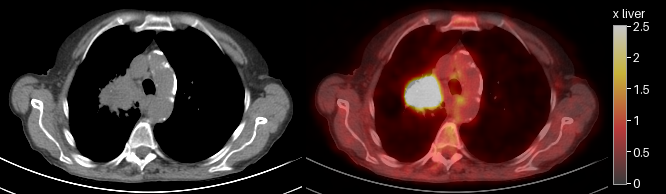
18F-FDG PET/CT, axial view; CT on the left, PET fused with CT on the right.
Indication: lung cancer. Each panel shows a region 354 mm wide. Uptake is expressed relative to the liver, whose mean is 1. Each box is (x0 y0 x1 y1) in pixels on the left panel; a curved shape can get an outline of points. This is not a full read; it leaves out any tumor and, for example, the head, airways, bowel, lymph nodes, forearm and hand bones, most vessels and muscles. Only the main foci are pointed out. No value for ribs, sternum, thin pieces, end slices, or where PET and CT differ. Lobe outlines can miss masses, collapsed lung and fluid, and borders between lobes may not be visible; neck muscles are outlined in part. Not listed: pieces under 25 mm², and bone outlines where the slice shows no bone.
Thoracic level.
| Structure | Location | Uptake |
|---|---|---|
| left lower lobe | outline 157,124 174,141 199,159 183,162 169,155 155,136 154,129 | - |
| right lower lobe | (77 118 138 160) | mean uptake 0.3 times the liver's |
| left upper lobe | (155 28 244 159) | mean uptake 0.2 times the liver's |
| right upper lobe | (68 27 154 141) | mean uptake 0.3 times the liver's |
| aorta | (148 51 173 122) | mean uptake 0.8 times the liver's |
| left deep back muscles | (146 160 167 173) | - |
| right deep back muscles | (116 163 137 175) | - |
| left scapula | outline 258,117 263,117 266,119 266,121 264,123 260,123 257,125 255,129 254,137 249,143 243,146 240,149 234,151 227,158 226,162 230,168 228,169 216,169 212,171 209,170 212,166 219,164 231,151 238,149 251,139 254,133 255,121 | - |
| right scapula | outline 33,99 42,102 42,125 56,141 62,153 72,160 71,163 60,158 58,146 40,126 40,111 33,106 31,102 | - |
| sternum | (137 18 173 30) | - |
| vertebrae (parts of two levels) | (129 122 153 148) and (129 153 136 157) and (128 155 155 169) | mean uptake 1.1 times the liver's |
| right ribs | (83 18 122 59) and (64 102 67 117) and (65 131 73 145) and (111 145 129 165) and (76 156 93 166) | - |
| left ribs | (194 21 219 47) and (245 93 248 109) and (233 124 243 139) and (153 145 162 156) and (206 149 226 164) | - |
There is a focus of increased uptake in the chest, right of the midline, next to the right upper lobe (peak above 2.5 times the liver's mean, the top of the scale), at (98 73 136 111).